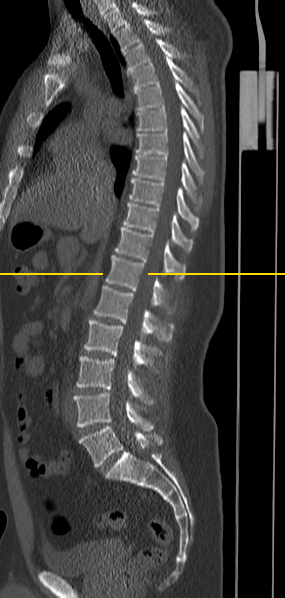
The yellow line on this side view shows where the following axial slice lies.
The line runs through the body of T12.
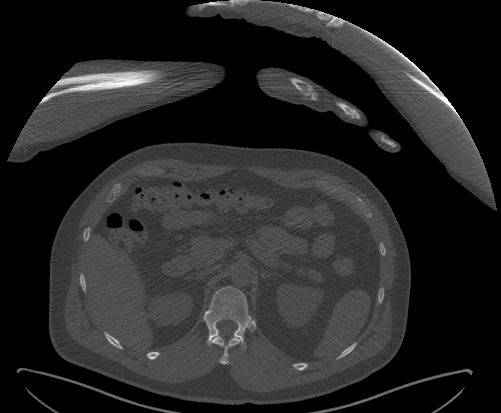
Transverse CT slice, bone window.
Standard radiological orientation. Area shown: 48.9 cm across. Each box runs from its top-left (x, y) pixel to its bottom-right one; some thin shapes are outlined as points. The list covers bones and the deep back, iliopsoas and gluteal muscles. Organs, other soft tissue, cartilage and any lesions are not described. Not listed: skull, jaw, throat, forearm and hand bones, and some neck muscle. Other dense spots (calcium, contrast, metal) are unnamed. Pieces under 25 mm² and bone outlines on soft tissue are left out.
| Structure | Location |
|---|---|
| part of T11 | (220, 338) to (239, 364) and (212, 337) to (223, 345) |
| T12 vertebra | (204, 286) to (249, 348) |
| left 8th rib | (380, 243) to (385, 254) |
| left 9th rib | (378, 288) to (383, 302) |
| left 10th rib | (337, 341) to (356, 359) |
| left 11th rib | (293, 363) to (306, 370) |
| left 12th rib | (248, 319) to (255, 330) |
| right 7th rib | (107, 184) to (119, 200) |
| right 8th rib | (84, 228) to (89, 240) |
| right 9th rib | (80, 274) to (85, 290) |
| right 10th rib | (104, 332) to (122, 348) |
| right 11th rib | (146, 352) to (159, 359) |
| left deep back muscles | (232, 343) to (289, 388) |
| right deep back muscles | (150, 338) to (219, 379) |